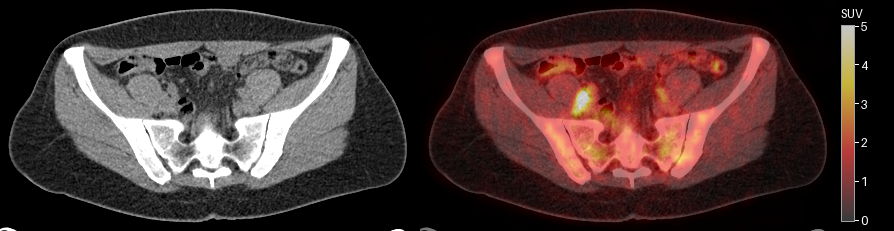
[18F]FDG PET/CT, axial slice; left: CT; right: fused PET/CT.
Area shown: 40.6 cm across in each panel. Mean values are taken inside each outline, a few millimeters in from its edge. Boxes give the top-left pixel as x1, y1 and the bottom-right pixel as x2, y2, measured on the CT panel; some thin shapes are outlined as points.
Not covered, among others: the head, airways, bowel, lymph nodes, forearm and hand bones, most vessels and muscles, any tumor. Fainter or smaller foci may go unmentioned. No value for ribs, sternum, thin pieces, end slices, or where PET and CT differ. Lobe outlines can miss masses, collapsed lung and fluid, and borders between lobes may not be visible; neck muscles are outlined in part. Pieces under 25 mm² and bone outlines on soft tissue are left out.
The slice passes through the pelvis.
Structures:
Left iliac artery: x1=241 y1=88 x2=248 y2=95
Right iliac artery: x1=163 y1=84 x2=176 y2=96
Left iliac vein: x1=241 y1=97 x2=259 y2=112
Right iliac vein: x1=160 y1=97 x2=174 y2=112; no mean, as the focus overlaps it
Left paraspinal muscles: x1=223 y1=174 x2=243 y2=184
Right paraspinal muscles: x1=177 y1=173 x2=206 y2=187; mean SUV 0.9
Left gluteus maximus: x1=272 y1=130 x2=345 y2=178; mean SUV 0.6
Right gluteus maximus: outline 73,136 85,137 129,157 139,165 148,183 138,183 87,155 73,144; mean SUV 0.6
Left gluteus medius: x1=287 y1=64 x2=354 y2=144; mean SUV 1.0
Right gluteus medius: x1=53 y1=84 x2=129 y2=150; mean SUV 0.9
Right gluteus minimus: x1=67 y1=70 x2=89 y2=103
Left iliopsoas muscle: x1=246 y1=54 x2=328 y2=109; mean SUV 1.1
Right iliopsoas muscle: x1=89 y1=68 x2=162 y2=116; mean SUV 1.1
Left iliac bone: outline 334,37 345,39 348,47 333,78 291,122 283,139 282,152 268,172 262,176 252,175 264,150 270,114 296,107 317,87 326,73; mean SUV 2.0
Right iliac bone: outline 72,47 83,47 83,64 89,83 103,103 126,119 145,120 143,129 157,159 169,174 168,180 163,183 153,180 138,161 123,131 84,92 64,55 64,51; mean SUV 2.1
Sacrum: x1=144 y1=116 x2=266 y2=187; mean SUV 2.2
There is a focus of increased uptake at the edge of the right iliac vein (peak above the display maximum of SUV 5), at x1=155 y1=90 x2=169 y2=112.